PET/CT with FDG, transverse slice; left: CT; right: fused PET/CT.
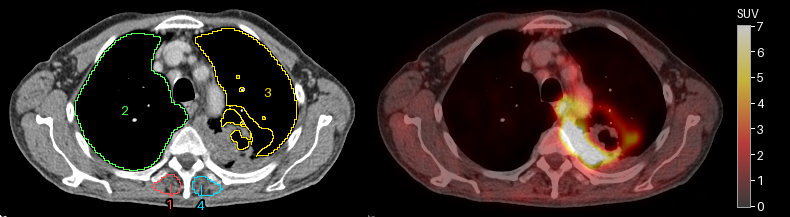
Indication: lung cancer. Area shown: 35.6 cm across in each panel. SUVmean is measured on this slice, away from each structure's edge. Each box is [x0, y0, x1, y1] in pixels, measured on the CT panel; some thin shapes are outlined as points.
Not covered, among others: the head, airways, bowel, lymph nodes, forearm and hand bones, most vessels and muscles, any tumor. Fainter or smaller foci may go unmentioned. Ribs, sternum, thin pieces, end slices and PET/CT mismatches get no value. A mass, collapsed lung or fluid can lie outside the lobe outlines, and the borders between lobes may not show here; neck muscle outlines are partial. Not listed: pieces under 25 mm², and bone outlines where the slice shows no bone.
Chest.
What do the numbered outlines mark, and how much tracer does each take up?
1: right deep back muscles, SUVmean 1.1
2: right upper lobe, SUVmean 0.3
3: left upper lobe, SUVmean 0.4
4: left deep back muscles, SUVmean 1.1
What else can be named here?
Left scapula: outline 321,115 330,116 331,119 326,125 319,129 316,144 311,152 288,170 283,177 282,188 269,190 268,187 277,182 284,173 312,147 315,140 318,120
Right scapula: outline 37,116 52,120 54,142 66,158 80,171 106,181 109,191 95,180 83,179 77,185 63,181 71,174 71,168 55,149 49,127 38,123
Sternum: [157, 15, 202, 29]
Vertebrae (parts of two levels): [171, 127, 205, 153] and [169, 157, 180, 167] and [194, 161, 202, 167] and [169, 165, 197, 196] and [152, 171, 165, 181] and [208, 174, 217, 183]; SUVmean 1.7
Right ribs: [95, 37, 114, 61] and [68, 104, 73, 121] and [77, 133, 90, 156] and outline 167,150 169,151 168,159 147,180 118,175 115,172 149,170 163,160
Left ribs: [240, 25, 259, 39] and [295, 85, 304, 103] and [288, 128, 299, 150] and outline 206,153 212,163 230,173 247,174 268,165 273,167 257,180 225,183 205,163 203,157
An area of increased uptake lies in the chest, left of the midline, next to the left upper lobe and a left rib, covering [186, 92, 271, 170]; peak above SUV 7, the top of the scale.